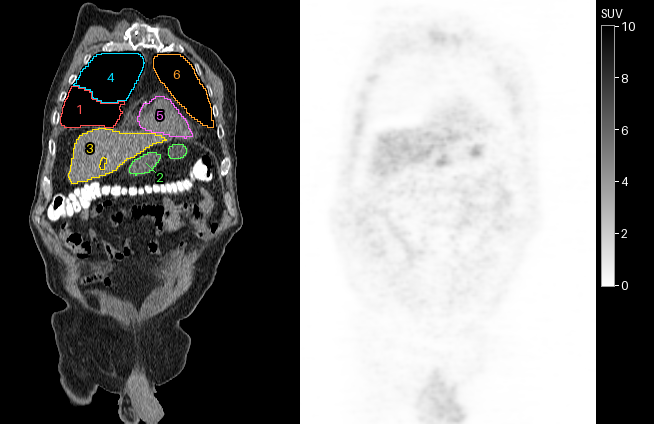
FDG PET/CT, coronal slice; left: CT; right: PET, darker meaning more uptake.
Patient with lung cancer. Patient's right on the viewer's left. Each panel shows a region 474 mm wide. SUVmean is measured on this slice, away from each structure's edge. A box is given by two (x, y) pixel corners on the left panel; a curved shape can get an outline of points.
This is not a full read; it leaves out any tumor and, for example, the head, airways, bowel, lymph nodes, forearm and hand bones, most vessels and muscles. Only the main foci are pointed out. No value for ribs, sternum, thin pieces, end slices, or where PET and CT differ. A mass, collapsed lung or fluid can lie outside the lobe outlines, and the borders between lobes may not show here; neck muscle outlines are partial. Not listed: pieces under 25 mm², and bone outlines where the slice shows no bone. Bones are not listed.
The plane lies in the front part of the trunk.
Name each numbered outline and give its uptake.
1: middle lobe of the right lung, mean SUV 0.2
2: stomach with its contents, mean SUV 1.7
3: liver, mean SUV 1.8
4: upper lobe of the right lung, mean SUV 0.3
5: right ventricle, mean SUV 1.0
6: upper lobe of the left lung, mean SUV 0.2
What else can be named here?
Right atrium: (125, 109)-(131, 121)